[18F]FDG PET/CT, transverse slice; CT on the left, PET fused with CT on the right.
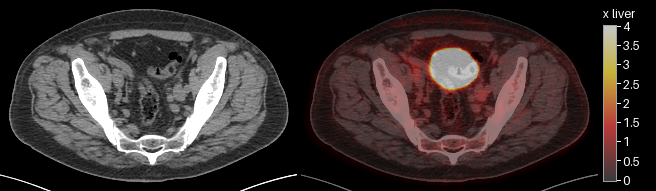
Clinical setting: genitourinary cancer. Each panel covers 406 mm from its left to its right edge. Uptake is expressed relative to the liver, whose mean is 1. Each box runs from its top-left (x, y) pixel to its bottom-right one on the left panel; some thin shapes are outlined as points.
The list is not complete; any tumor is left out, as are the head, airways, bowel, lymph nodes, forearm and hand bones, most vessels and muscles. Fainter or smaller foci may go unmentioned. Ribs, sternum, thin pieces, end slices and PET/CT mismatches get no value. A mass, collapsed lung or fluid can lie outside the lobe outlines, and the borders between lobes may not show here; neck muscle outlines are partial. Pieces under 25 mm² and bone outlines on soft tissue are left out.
The slice passes through the pelvis.
Outlined structures:
- Left iliac artery: (184, 83) to (189, 91)
- Right iliac artery: outline (109, 56) (126, 64) (130, 72) (129, 73) (124, 71) (116, 64) (107, 61) (106, 58)
- Left iliac vein: (174, 83) to (185, 100); about 0.9 x liver
- Right iliac vein: (113, 68) to (123, 86); about 0.8 x liver
- Left paraspinal muscles: (162, 153) to (173, 161)
- Right paraspinal muscles: (131, 153) to (146, 161)
- Left gluteus maximus: outline (253, 121) (258, 121) (258, 128) (249, 139) (205, 159) (186, 160) (187, 156) (202, 144); about 0.2 x liver
- Right gluteus maximus: outline (39, 119) (55, 122) (114, 149) (121, 162) (113, 165) (83, 157) (42, 129) (38, 124); about 0.2 x liver
- Left gluteus medius: (209, 62) to (262, 130); about 0.3 x liver
- Right gluteus medius: (30, 68) to (71, 120) and (80, 124) to (94, 130); about 0.3 x liver
- Left gluteus minimus: outline (231, 58) (238, 60) (238, 82) (225, 105) (217, 111) (216, 108) (228, 83); about 0.3 x liver
- Right gluteus minimus: outline (59, 63) (64, 64) (71, 89) (79, 98) (87, 115) (77, 111) (60, 89) (56, 81) (56, 69); about 0.2 x liver
- Left iliopsoas muscle: (188, 44) to (228, 89); about 0.3 x liver
- Right iliopsoas muscle: (69, 48) to (109, 86); about 0.4 x liver
- Left iliac bone: outline (218, 57) (226, 60) (221, 94) (195, 137) (188, 143) (189, 121) (195, 112) (197, 94) (201, 85) (215, 69); about 0.6 x liver
- Right iliac bone: (72, 59) to (114, 141); about 0.5 x liver
- Sacrum: outline (187, 119) (189, 128) (185, 147) (177, 152) (164, 151) (155, 158) (153, 163) (150, 163) (147, 155) (138, 151) (122, 151) (117, 147) (115, 127) (131, 140) (144, 136) (170, 139) (181, 130); about 0.5 x liver
Further areas of uptake in the abdomen or pelvis: (128, 48) to (178, 89); peak above the display maximum of 4 x liver.